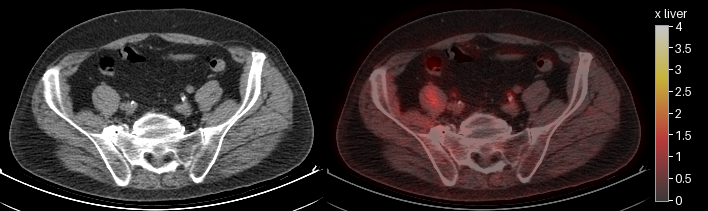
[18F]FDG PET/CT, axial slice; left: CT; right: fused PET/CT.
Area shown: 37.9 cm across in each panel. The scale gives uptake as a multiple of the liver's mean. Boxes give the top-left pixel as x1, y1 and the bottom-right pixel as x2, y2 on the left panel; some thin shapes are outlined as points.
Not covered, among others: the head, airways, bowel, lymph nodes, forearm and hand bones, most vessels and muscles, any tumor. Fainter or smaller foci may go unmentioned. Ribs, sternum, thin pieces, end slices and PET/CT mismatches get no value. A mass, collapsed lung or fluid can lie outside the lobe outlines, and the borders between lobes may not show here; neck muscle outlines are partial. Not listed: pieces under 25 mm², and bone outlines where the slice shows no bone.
The slice passes through the pelvis.
[{"structure": "left iliac artery", "location": "x1=186 y1=86 x2=192 y2=92"}, {"structure": "right iliac artery", "location": "x1=120 y1=103 x2=124 y2=108"}, {"structure": "left iliac vein", "location": "x1=175 y1=103 x2=191 y2=115"}, {"structure": "right iliac vein", "location": "x1=124 y1=103 x2=132 y2=112"}, {"structure": "left deep back muscles", "location": "x1=163 y1=171 x2=187 y2=187", "uptake": "mean uptake 0.4 times the liver's"}, {"structure": "right deep back muscles", "location": "x1=132 y1=169 x2=155 y2=188", "uptake": "mean uptake 0.3 times the liver's"}, {"structure": "left gluteus maximus", "location": "x1=213 y1=136 x2=276 y2=178", "uptake": "mean uptake 0.3 times the liver's"}, {"structure": "right gluteus maximus", "location": "x1=56 y1=147 x2=106 y2=180", "uptake": "mean uptake 0.3 times the liver's"}, {"structure": "left gluteus medius", "location": "outline 273,74 283,80 289,93 286,122 281,127 253,136 222,152 230,132 266,102 269,81", "uptake": "mean uptake 0.3 times the liver's"}, {"structure": "right gluteus medius", "location": "outline 36,102 94,147 98,157 44,131 33,113", "uptake": "mean uptake 0.4 times the liver's"}, {"structure": "left gluteus minimus", "location": "outline 265,65 269,73 265,96 259,106 248,113 261,93 263,67"}, {"structure": "left iliacus", "location": "outline 248,61 251,71 243,102 222,121 210,123 208,118 217,108 228,100 239,98 240,82", "uptake": "mean uptake 0.3 times the liver's"}, {"structure": "left psoas", "location": "x1=195 y1=82 x2=221 y2=110", "uptake": "mean uptake 0.3 times the liver's"}, {"structure": "right iliopsoas", "location": "x1=62 y1=86 x2=119 y2=130", "uptake": "mean uptake 0.9 times the liver's"}, {"structure": "left ilium", "location": "outline 253,52 264,55 258,95 253,104 226,131 213,163 202,179 196,182 190,175 190,169 202,149 203,130 221,125 242,106 247,94", "uptake": "mean uptake 0.4 times the liver's"}, {"structure": "right ilium", "location": "outline 52,68 58,71 59,97 64,112 75,123 92,133 100,134 107,128 110,142 128,167 130,176 127,184 119,185 115,181 95,144 46,102 42,77", "uptake": "mean uptake 0.5 times the liver's"}, {"structure": "sacrum", "location": "x1=108 y1=114 x2=203 y2=173", "uptake": "mean uptake 0.4 times the liver's"}]